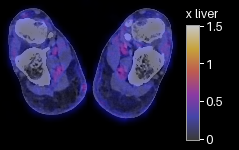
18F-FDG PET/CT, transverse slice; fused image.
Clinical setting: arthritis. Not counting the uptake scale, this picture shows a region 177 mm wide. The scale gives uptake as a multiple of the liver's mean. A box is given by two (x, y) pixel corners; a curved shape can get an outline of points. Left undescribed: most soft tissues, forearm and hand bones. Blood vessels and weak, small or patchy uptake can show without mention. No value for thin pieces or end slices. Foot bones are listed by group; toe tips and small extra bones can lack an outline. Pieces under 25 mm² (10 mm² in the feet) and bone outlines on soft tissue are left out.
Ankle or foot level.
Outlined structures:
Left tarsal bones: (125, 18)-(164, 86); mean uptake 0.1 times the liver's
Right tarsal bones: (16, 18)-(52, 86); mean uptake 0.1 times the liver's